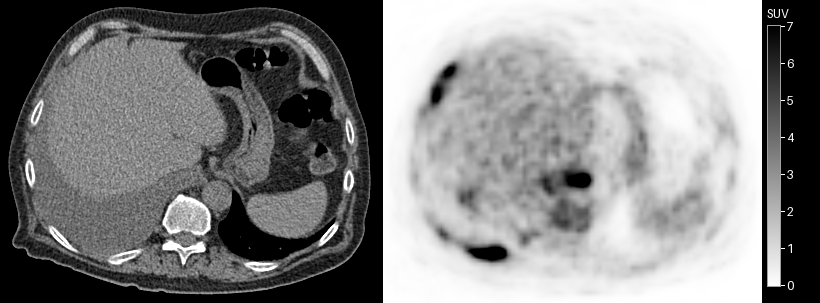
18F-FDG PET/CT, axial slice; CT on the left, PET in inverted gray scale on the right.
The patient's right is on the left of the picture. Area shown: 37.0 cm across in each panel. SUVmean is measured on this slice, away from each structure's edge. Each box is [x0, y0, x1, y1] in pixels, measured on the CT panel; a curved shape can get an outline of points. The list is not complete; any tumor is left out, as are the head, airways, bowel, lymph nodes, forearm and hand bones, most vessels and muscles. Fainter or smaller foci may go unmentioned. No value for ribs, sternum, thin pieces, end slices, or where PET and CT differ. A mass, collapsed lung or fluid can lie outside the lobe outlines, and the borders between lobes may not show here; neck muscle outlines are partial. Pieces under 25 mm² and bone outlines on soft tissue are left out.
Lower chest and upper abdomen.
On this slice:
- Liver: [46, 36, 226, 203]; mean SUV 2.5 away from the foci
- Lower lobe of the left lung: outline 233,193 239,197 246,221 269,236 289,241 308,239 328,227 317,240 285,256 253,260 238,255 227,246 218,230 232,209; mean SUV 0.7
- Spleen: [246, 180, 326, 237]; mean SUV 2.3
- Stomach with its contents: [198, 56, 274, 186]; mean SUV 2.2; in or next to it: SUV up to 4.3 here
- Aorta: [201, 180, 231, 210]; mean SUV 1.5
- Left paraspinal muscles: [189, 254, 245, 280]; mean SUV 1.1
- Right paraspinal muscles: [130, 251, 177, 273]; mean SUV 0.9
- Vertebra: [164, 195, 209, 234] and outline 167,242 180,245 184,249 193,245 203,245 204,251 191,252 182,263 181,256 177,251 162,248 162,245; mean SUV 4.4
- Right ribs: [32, 99, 43, 124] and [26, 159, 34, 184] and [49, 227, 75, 250] and [107, 250, 140, 264]
- Left ribs: [346, 119, 352, 143] and [344, 170, 352, 190] and [320, 222, 337, 244] and [246, 262, 277, 270]
Focal uptake in the lower chest or upper abdomen, right of the midline, next to a right rib, at [81, 244, 125, 262]: peak above the display maximum of SUV 7. Focal uptake at the edge of the liver, at [46, 63, 75, 107]: peak above the display maximum of SUV 7. Focal uptake at the edge of the liver, at [77, 189, 91, 205]: SUV up to 5.2 here. Focal uptake at the edge of a right rib, at [56, 229, 64, 238]: SUV up to 5.2 here. There is a focus of increased uptake in the lower chest or upper abdomen, right of the midline (SUV up to 4.8 here), at [139, 235, 145, 242].
There is increased uptake at [154, 163, 209, 195] (peak above the display maximum of SUV 7).